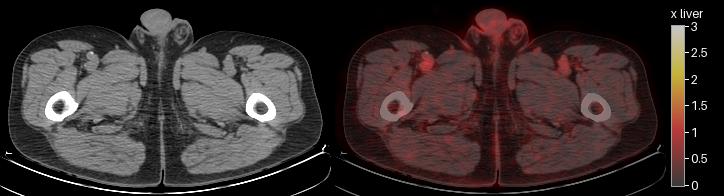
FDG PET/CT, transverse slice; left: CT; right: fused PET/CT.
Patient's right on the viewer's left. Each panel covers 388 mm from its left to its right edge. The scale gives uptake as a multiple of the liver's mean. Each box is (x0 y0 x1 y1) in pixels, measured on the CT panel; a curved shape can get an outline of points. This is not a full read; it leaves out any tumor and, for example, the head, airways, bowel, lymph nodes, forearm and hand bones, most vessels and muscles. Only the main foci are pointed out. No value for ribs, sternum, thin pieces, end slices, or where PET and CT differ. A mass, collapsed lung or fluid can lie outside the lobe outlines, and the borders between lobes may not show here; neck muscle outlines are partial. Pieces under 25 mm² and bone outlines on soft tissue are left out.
Level of the upper thighs, below the pelvic bones.
The left gluteus maximus is at (184 128 278 171), mean uptake 0.2 times the liver's. Right gluteus maximus (51 130 142 173): mean uptake 0.3 times the liver's. Left femur, (246 92 275 121), mean uptake 0.3 times the liver's. Right femur, (45 91 77 121), mean uptake 0.3 times the liver's.